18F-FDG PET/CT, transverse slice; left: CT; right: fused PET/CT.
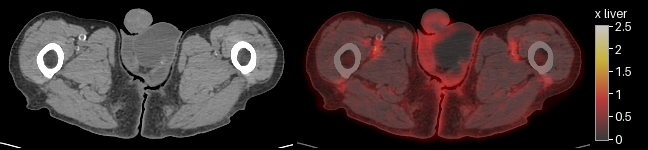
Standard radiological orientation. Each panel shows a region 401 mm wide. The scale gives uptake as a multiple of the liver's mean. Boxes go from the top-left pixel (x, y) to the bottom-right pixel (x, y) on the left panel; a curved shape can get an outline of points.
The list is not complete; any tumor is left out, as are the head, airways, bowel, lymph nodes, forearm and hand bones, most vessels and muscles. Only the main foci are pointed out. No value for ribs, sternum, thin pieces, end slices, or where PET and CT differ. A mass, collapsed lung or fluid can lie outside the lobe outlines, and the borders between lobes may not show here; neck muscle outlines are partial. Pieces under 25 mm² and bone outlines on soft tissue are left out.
Upper thighs.
Left gluteus maximus (172, 80) to (243, 126): about 0.3 x liver. The right gluteus maximus is at (47, 82) to (112, 126), about 0.2 x liver. Left femur, (231, 41) to (256, 74), about 0.2 x liver. The right femur is at (37, 42) to (63, 78), about 0.2 x liver.